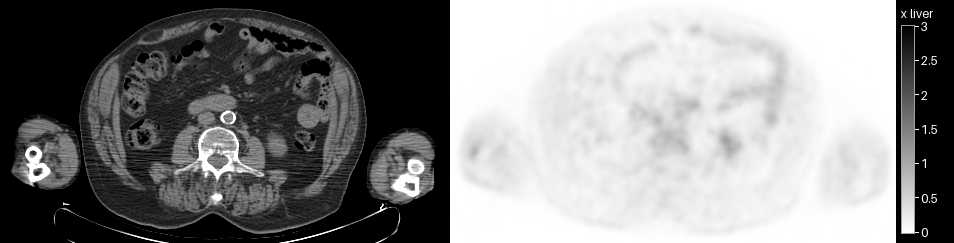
18F-FDG PET/CT, axial view; CT on the left, PET in inverted gray scale on the right.
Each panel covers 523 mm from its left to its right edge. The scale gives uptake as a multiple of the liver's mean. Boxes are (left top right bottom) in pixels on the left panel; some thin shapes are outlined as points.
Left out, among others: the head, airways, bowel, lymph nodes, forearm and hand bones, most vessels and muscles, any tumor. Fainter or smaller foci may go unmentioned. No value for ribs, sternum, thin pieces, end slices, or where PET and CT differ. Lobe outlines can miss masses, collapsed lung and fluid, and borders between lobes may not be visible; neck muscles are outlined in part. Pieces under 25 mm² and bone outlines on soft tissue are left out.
Abdominal level.
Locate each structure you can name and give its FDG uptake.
Outlined structures:
Left kidney: (267 133 287 156); mean uptake 1.0 times the liver's
Aorta: (221 111 235 123)
Inferior vena cava: (198 111 214 124)
Left deep back muscles: (223 177 274 213); mean uptake 0.2 times the liver's
Right deep back muscles: (161 176 210 210); mean uptake 0.2 times the liver's
Left psoas: (243 135 264 167); mean uptake 0.3 times the liver's
Right psoas: (173 128 193 163); mean uptake 0.2 times the liver's
Vertebrae (parts of two levels): outline 215,127 233,133 238,143 237,159 243,165 262,173 261,176 248,171 225,170 217,179 210,169 202,168 175,172 197,160 200,155 200,137 206,130 and (212 194 221 200); mean uptake 0.7 times the liver's